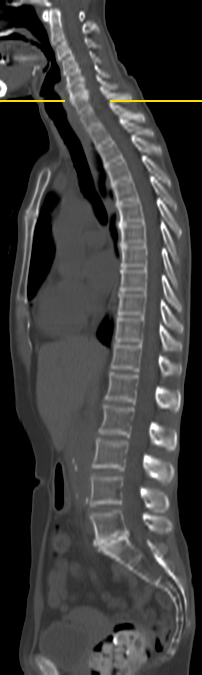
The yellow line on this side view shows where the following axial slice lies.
Level: C7.
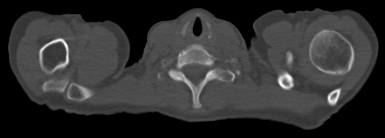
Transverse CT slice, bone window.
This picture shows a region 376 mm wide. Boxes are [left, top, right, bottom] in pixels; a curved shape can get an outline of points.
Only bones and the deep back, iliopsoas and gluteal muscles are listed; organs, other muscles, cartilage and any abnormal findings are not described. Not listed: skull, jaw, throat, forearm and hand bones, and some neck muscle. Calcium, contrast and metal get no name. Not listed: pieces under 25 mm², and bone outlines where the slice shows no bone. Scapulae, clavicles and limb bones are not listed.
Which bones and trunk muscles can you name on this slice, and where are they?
C7 vertebra at [175, 47, 216, 68] and outline 169,70 181,72 194,86 205,78 206,73 214,76 205,82 197,95 199,108 192,106 191,89 184,81 172,78 and [160, 59, 171, 66]. The part of T1 is at [209, 69, 234, 81] and [158, 73, 162, 78]. Left deep back muscles: [202, 84, 229, 107]. Right deep back muscles at [160, 82, 187, 104].